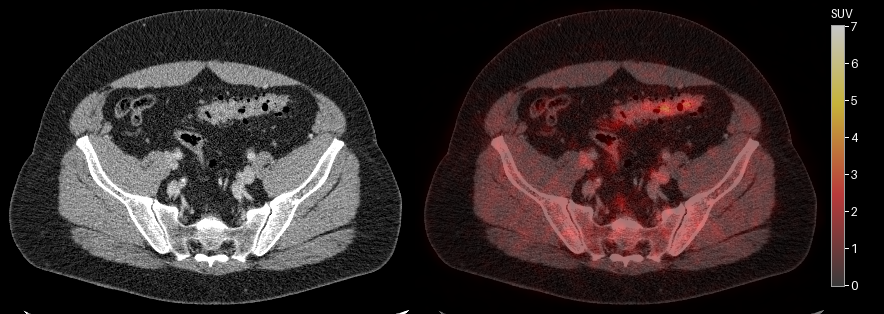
[18F]FDG PET/CT, axial view; CT on the left, PET fused with CT on the right.
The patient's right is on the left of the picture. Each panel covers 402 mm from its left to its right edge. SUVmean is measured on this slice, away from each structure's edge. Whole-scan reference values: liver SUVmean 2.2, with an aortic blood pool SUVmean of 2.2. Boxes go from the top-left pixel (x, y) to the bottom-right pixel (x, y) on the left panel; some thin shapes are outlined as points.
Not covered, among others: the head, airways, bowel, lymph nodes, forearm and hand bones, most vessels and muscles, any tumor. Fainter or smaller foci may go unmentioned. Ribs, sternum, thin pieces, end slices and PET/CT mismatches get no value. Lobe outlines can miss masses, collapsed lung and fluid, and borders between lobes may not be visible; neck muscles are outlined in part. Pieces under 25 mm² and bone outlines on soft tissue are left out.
The slice passes through the pelvis.
| Structure | Location | Uptake |
|---|---|---|
| left iliac artery | (248, 151) to (254, 160) | - |
| right iliac artery | (174, 150) to (182, 158) | - |
| left iliac vein | (241, 167) to (254, 184) | - |
| right iliac vein | (169, 158) to (177, 169) | - |
| left paraspinal muscles | (218, 262) to (236, 269) | - |
| right paraspinal muscles | (180, 258) to (205, 271) | - |
| left gluteus maximus | (263, 232) to (350, 269) | mean SUV 0.6 |
| right gluteus maximus | (71, 228) to (162, 267) | mean SUV 0.7 |
| left gluteus medius | outline (349, 161) (356, 164) (357, 170) (356, 203) (351, 214) (319, 234) (290, 244) (281, 243) (284, 235) (340, 184) | mean SUV 0.9 |
| right gluteus medius | (58, 161) to (137, 240) | mean SUV 0.9 |
| left gluteus minimus | outline (341, 150) (345, 151) (347, 161) (336, 183) (324, 197) (300, 212) (301, 202) (325, 183) (332, 162) | mean SUV 0.9 |
| right gluteus minimus | outline (75, 151) (82, 156) (91, 178) (122, 210) (109, 206) (81, 183) (72, 158) | mean SUV 1.1 |
| left iliopsoas muscle | (251, 135) to (331, 195) | mean SUV 0.8 |
| right iliopsoas muscle | (95, 139) to (168, 194) | mean SUV 0.8 |
| left iliac bone | outline (334, 139) (344, 144) (334, 156) (324, 183) (299, 202) (290, 223) (267, 251) (262, 255) (255, 254) (258, 239) (271, 214) (268, 205) (304, 181) (328, 152) | mean SUV 1.4 |
| right iliac bone | outline (83, 136) (88, 138) (100, 167) (112, 181) (134, 195) (151, 199) (151, 210) (167, 241) (167, 251) (162, 254) (155, 251) (132, 220) (126, 205) (92, 178) (86, 156) (77, 146) (78, 139) | mean SUV 1.4 |
| sacrum | (152, 202) to (268, 261) and (195, 252) to (227, 266) | mean SUV 1.4 |